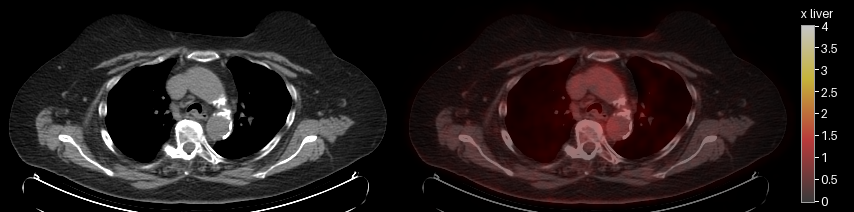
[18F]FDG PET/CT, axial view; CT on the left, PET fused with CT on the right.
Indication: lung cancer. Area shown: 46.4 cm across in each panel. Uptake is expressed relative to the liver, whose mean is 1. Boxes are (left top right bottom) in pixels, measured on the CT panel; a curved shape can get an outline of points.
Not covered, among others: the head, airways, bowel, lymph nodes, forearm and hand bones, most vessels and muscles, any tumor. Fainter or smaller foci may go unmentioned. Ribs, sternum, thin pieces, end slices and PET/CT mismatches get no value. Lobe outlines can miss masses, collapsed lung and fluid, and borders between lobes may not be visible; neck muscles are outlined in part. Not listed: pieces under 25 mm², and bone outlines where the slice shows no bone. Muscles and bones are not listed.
The slice passes through the chest.
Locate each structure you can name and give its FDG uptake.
| Structure | Location | Uptake |
|---|---|---|
| left lower lobe | (214 140 256 157) | - |
| right lower lobe | (123 147 160 161) | - |
| left upper lobe | (225 57 290 150) | mean uptake 0.3 times the liver's |
| right upper lobe | (106 60 174 156) | mean uptake 0.3 times the liver's |
| aorta | (187 67 222 101) and (207 112 230 139) | mean uptake 0.7 times the liver's |